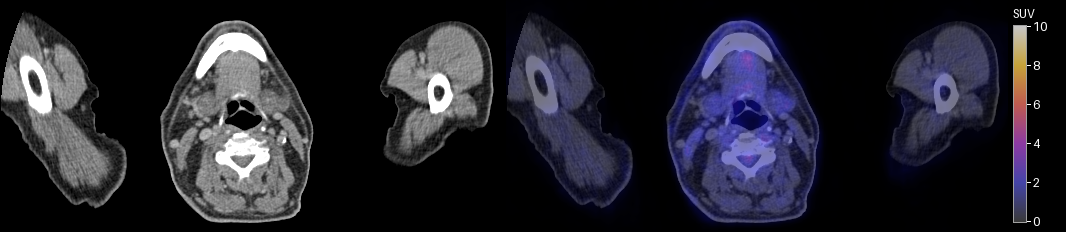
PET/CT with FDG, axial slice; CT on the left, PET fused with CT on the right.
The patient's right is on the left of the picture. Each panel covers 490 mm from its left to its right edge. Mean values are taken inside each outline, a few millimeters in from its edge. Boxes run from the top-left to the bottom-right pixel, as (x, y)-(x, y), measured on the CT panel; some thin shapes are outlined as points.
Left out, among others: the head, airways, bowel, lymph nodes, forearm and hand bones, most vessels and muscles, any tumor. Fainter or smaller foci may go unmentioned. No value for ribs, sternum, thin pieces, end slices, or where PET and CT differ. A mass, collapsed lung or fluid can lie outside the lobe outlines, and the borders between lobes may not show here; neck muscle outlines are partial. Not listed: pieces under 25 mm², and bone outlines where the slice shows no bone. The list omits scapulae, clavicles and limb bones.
Level of the middle cervical spine.
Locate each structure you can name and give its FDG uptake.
Cervical vertebrae (parts of two levels): (234, 133)-(245, 137) and (215, 139)-(268, 177); SUVmean 1.5